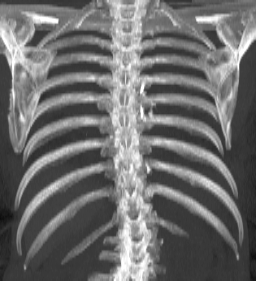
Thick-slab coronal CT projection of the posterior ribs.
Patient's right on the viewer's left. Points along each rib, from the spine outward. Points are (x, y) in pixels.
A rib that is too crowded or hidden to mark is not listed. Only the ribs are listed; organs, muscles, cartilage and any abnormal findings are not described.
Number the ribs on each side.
Left 1st rib: (157, 6)
Left 2nd rib: (157, 15) (198, 29)
Right 3rd rib: (98, 27)
Left 3rd rib: (156, 29)
Right 4th rib: (97, 40) (77, 40) (56, 45)
Left 4th rib: (156, 41) (177, 44) (197, 48)
Right 5th rib: (97, 58) (76, 58) (55, 62)
Left 5th rib: (155, 60) (176, 60) (197, 65)
Right 6th rib: (96, 78) (75, 78) (54, 82)
Left 6th rib: (154, 79) (175, 79) (196, 83)
Right 7th rib: (95, 98) (74, 98) (53, 103)
Left 7th rib: (153, 99) (174, 99) (195, 102)
Right 8th rib: (95, 120) (74, 122) (54, 129)
Left 8th rib: (153, 120) (174, 121) (195, 127)
Right 9th rib: (97, 143) (77, 148) (57, 157)
Left 9th rib: (155, 141) (177, 147) (198, 154)
Right 10th rib: (100, 168) (79, 174) (60, 185)
Left 10th rib: (158, 164) (179, 172) (201, 180)
Right 11th rib: (103, 192) (83, 200) (64, 215)
Left 11th rib: (161, 190) (183, 199) (206, 214)
Right 12th rib: (107, 226) (88, 241) (66, 258)
Left 12th rib: (165, 224)